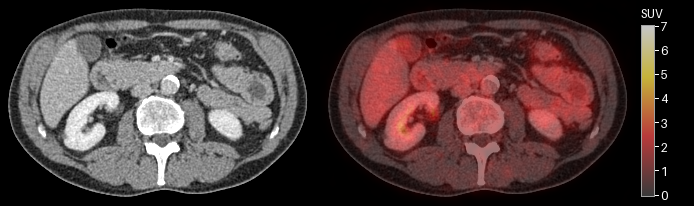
18F-FDG PET/CT, axial slice; CT on the left, PET fused with CT on the right.
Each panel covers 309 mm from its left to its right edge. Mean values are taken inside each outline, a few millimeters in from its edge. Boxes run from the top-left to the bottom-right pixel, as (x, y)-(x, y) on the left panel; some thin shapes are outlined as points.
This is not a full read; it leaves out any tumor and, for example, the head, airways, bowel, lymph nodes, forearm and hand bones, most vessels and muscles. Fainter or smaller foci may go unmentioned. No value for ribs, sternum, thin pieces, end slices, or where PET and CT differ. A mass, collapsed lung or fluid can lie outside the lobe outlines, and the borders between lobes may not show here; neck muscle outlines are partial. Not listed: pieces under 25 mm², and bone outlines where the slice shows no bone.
The slice passes through the abdomen.
On this slice:
Gallbladder: (77, 34)-(100, 60); SUVmean about 2.0
Left kidney: (209, 110)-(242, 138); SUVmean about 2.0
Right kidney: (64, 91)-(119, 150); SUVmean about 2.2
Liver: (40, 39)-(88, 127); SUVmean about 2.1
Pancreas: (112, 61)-(154, 81); SUVmean about 1.6
Aorta: (161, 76)-(179, 93); SUVmean about 1.5
Inferior vena cava: (131, 82)-(150, 96)
Left deep back muscles: (167, 148)-(230, 184); SUVmean about 0.8
Right deep back muscles: (91, 154)-(156, 186); SUVmean about 0.7
Left psoas: (184, 102)-(203, 136); SUVmean about 1.0
Right psoas: (117, 111)-(133, 143); SUVmean about 0.9
Vertebra: (136, 96)-(184, 134) and outline (152, 144) (161, 149) (168, 144) (177, 144) (178, 147) (178, 151) (168, 155) (164, 162) (163, 184) (158, 183) (158, 161) (154, 154) (147, 152) (147, 147); SUVmean about 1.8
Right rib: (38, 125)-(45, 135)